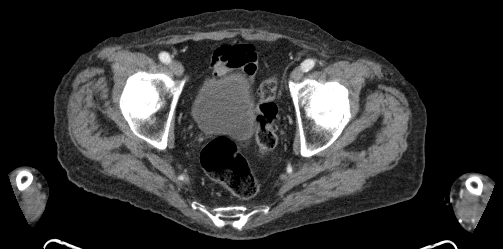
Transverse CT slice, soft-tissue window.
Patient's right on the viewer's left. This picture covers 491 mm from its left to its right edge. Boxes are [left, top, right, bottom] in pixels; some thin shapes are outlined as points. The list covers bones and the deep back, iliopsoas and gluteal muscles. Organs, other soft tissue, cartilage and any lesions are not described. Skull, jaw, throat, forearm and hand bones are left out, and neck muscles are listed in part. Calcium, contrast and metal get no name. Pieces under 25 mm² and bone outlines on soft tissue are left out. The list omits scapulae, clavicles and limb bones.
The slice passes through the pelvis.
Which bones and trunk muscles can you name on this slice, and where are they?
[{"structure": "left hip bone", "location": "[289, 78, 350, 156]"}, {"structure": "right hip bone", "location": "[120, 72, 184, 148]"}, {"structure": "sacrum", "location": "outline 194,201 208,211 240,206 249,212 263,206 267,206 268,210 254,211 240,228 232,223 235,218 228,216 223,217 224,223 218,226 207,213 192,206"}, {"structure": "left gluteus maximus", "location": "outline 365,163 385,163 385,166 381,173 357,190 337,194 293,213 275,213 275,207 286,197 321,177"}, {"structure": "right gluteus maximus", "location": "outline 89,146 113,150 139,161 173,186 187,201 188,210 181,210 156,194 106,173 84,151 84,147"}, {"structure": "left gluteus medius", "location": "[328, 103, 405, 166]"}, {"structure": "right gluteus medius", "location": "[68, 87, 113, 148]"}, {"structure": "left gluteus minimus", "location": "outline 372,94 379,95 382,103 370,125 344,148 329,151"}, {"structure": "right gluteus minimus", "location": "outline 98,80 105,83 108,97 127,121 131,134 123,133 103,113 95,96"}, {"structure": "left iliopsoas", "location": "[314, 63, 371, 82]"}, {"structure": "right iliopsoas", "location": "[109, 50, 163, 73]"}]